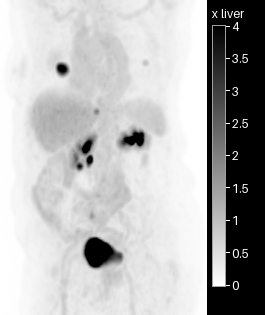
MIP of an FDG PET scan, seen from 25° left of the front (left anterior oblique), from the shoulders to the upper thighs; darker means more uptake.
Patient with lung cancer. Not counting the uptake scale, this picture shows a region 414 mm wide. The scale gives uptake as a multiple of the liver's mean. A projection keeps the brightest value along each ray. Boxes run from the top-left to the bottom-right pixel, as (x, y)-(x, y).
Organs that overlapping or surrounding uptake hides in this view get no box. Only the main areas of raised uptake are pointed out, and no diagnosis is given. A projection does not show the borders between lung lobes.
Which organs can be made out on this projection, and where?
The liver is at (28, 93)-(100, 155), projected value about 1.1 x the liver's mean. Spleen (118, 99)-(165, 138): projected value about 0.7 x the liver's mean. The left kidney is at (112, 124)-(155, 155), peak over 4 x liver, where the scale ends. Right kidney, (65, 127)-(101, 178), peak over 4 x liver, where the scale ends. Urinary bladder (79, 237)-(125, 270): peak over 4 x liver, where the scale ends.
A focus of increased uptake lies in the right lung field, in or next to the right middle lobe, at (55, 63)-(69, 78); peak over 4 x liver, where the scale ends.